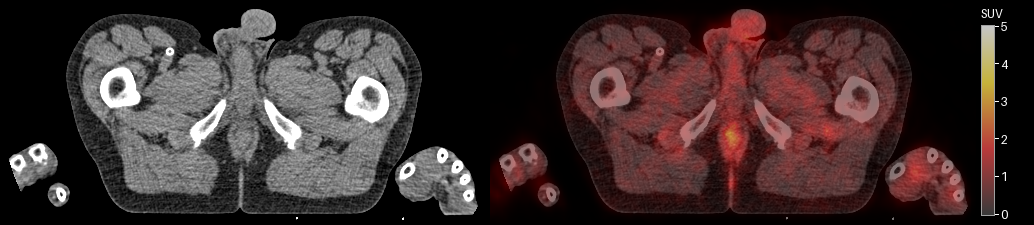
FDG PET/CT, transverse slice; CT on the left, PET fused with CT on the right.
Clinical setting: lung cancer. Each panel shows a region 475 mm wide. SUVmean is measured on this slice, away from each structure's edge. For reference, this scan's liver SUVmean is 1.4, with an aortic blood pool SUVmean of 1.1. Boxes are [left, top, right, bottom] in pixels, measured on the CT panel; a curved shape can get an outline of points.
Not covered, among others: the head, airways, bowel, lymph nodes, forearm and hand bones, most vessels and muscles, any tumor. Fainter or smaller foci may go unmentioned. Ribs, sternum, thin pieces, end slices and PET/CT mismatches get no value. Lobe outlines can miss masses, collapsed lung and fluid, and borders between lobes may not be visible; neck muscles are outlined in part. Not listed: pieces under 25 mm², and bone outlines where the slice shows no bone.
Pelvic level.
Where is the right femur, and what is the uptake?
At [100, 67, 139, 107]; SUVmean 0.7.
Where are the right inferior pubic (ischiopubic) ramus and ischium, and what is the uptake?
Outline 221,100 225,100 225,106 216,125 195,145 191,136 192,126 207,117; SUVmean 0.7.
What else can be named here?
Left gluteus maximus: [269, 132, 384, 194]; SUVmean 0.6
Right gluteus maximus: [112, 124, 214, 191]; SUVmean 0.6
Left inferior pubic (ischiopubic) ramus and ischium: outline 265,98 283,117 299,127 300,136 293,148 289,148 285,138 272,125 266,112; SUVmean 0.9
Left femur: [345, 75, 388, 122]; SUVmean 0.6